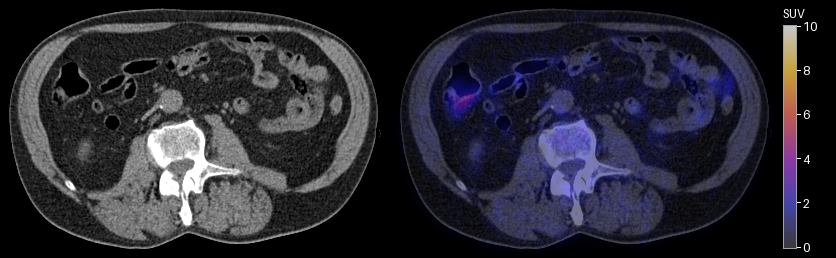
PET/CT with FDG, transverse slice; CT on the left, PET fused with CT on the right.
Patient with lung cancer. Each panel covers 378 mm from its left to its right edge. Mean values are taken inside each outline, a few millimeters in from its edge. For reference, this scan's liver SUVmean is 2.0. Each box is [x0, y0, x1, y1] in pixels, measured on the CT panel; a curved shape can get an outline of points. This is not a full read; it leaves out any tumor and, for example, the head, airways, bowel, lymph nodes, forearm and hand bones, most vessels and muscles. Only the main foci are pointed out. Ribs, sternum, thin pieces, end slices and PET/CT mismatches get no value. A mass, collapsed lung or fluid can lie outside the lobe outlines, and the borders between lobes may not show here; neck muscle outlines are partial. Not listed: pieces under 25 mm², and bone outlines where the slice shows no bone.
The slice passes through the abdomen.
Anatomy and uptake:
Right kidney: [78, 141, 90, 156]
Aorta: [159, 89, 182, 111]; SUVmean 1.0, below the liver
Left deep back muscles: [194, 177, 267, 228]; SUVmean 0.7
Right deep back muscles: [98, 194, 176, 234]; SUVmean 0.7
Left psoas: [208, 117, 247, 164]; SUVmean 0.8
Right psoas: [123, 138, 147, 182]; SUVmean 0.8
Vertebrae (parts of two levels): outline 189,120 204,135 204,159 220,168 236,169 238,173 212,174 205,178 202,190 195,191 194,178 186,174 195,165 191,157 171,160 165,167 157,162 148,145 149,135 165,126 181,125 and [160, 169, 171, 194] and [183, 177, 193, 194] and [166, 178, 178, 194] and [179, 200, 191, 224]; SUVmean 1.7
Right rib: [66, 181, 73, 188]